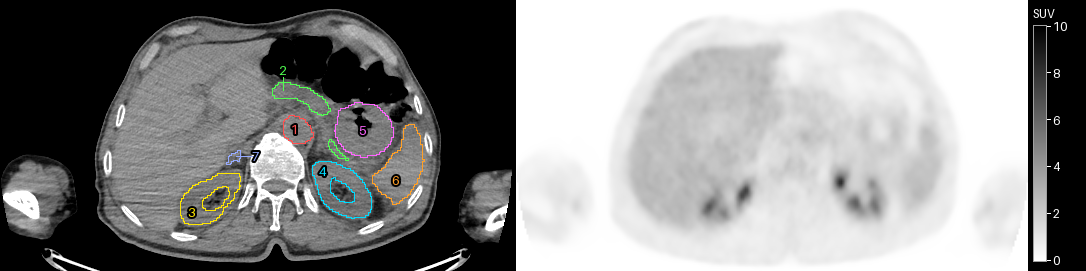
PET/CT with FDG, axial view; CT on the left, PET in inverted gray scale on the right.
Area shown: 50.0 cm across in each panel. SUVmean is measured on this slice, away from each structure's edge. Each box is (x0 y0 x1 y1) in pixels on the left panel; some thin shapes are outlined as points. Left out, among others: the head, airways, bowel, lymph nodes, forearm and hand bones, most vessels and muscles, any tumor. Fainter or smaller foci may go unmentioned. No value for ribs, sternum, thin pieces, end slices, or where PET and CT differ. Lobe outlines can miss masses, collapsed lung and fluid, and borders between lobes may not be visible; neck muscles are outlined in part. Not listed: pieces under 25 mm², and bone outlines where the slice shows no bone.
The slice passes through the abdomen.
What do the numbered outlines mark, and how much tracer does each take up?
1: aorta, SUVmean 2.1, below the liver
2: pancreas, SUVmean 1.6, below the liver
3: right kidney, SUVmean 3.8, above the liver
4: left kidney, SUVmean 3.8, above the liver
5: stomach, SUVmean 1.7, below the liver
6: spleen, SUVmean 2.3, similar to the liver
7: right adrenal gland
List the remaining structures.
Left adrenal gland: (317 142 330 152)
Liver: (114 39 271 229); SUVmean 2.5
Inferior vena cava: (228 135 247 151)
Portal and splenic vein: (209 113 216 120)
Left deep back muscles: (282 207 348 246); SUVmean 0.8
Right deep back muscles: (206 206 269 246); SUVmean 0.7
Left humerus: (486 207 506 230); SUVmean 0.5
Right humerus: (4 190 38 218); SUVmean 0.4
Vertebrae (parts of two levels): (264 134 284 141) and (250 138 303 229); SUVmean 1.8
Right ribs: (116 105 123 126) and (104 151 110 174) and (238 185 253 208) and (122 206 140 225) and (171 233 195 240)
Left ribs: (414 97 421 113) and (425 135 431 153) and (408 186 421 207) and (305 188 317 211) and (359 222 381 233)
Increased uptake in or close to the left kidney lies at (318 172 330 190), (331 196 347 212) and (353 195 363 212); highest among them: peak SUV 8.2 in this picture. Increased uptake in or close to the right kidney lies at (186 191 211 217) and (221 183 234 205); highest among them: peak SUV 7.4 in this picture.